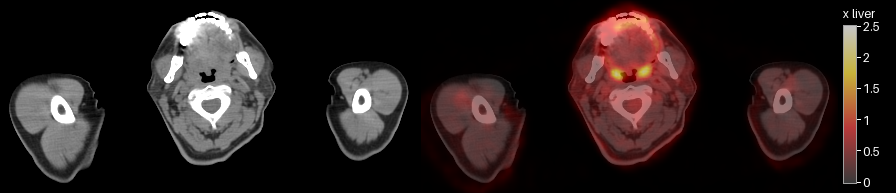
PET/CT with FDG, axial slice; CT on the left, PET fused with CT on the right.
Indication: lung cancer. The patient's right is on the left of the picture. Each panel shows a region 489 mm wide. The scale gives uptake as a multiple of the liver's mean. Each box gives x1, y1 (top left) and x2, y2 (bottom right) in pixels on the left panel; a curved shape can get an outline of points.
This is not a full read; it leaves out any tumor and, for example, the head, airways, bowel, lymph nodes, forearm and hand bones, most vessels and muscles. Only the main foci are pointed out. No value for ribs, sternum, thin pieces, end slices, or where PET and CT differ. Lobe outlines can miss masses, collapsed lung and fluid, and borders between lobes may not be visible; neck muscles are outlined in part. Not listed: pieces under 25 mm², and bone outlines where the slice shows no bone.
Level of the upper cervical spine.
Left humerus, x1=353 y1=88 x2=370 y2=112, mean uptake 0.3 times the liver's. The right humerus is at x1=51 y1=96 x2=73 y2=122, mean uptake 0.3 times the liver's. Cervical vertebra x1=188 y1=86 x2=230 y2=128: mean uptake 0.5 times the liver's.
There is a focus of increased uptake at the level of the upper neck, left of the midline, in front of the spine (peak uptake 2.2 times the liver's mean), at x1=217 y1=66 x2=229 y2=76. A focus of increased uptake lies at the level of the upper neck, right of the midline, in front of the spine, at x1=190 y1=69 x2=202 y2=79; peak uptake 2.2 times the liver's mean.